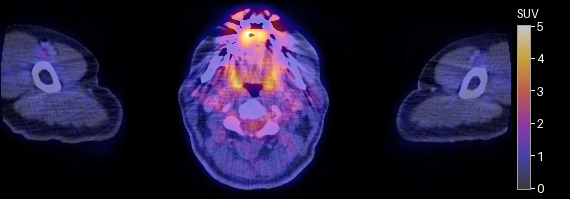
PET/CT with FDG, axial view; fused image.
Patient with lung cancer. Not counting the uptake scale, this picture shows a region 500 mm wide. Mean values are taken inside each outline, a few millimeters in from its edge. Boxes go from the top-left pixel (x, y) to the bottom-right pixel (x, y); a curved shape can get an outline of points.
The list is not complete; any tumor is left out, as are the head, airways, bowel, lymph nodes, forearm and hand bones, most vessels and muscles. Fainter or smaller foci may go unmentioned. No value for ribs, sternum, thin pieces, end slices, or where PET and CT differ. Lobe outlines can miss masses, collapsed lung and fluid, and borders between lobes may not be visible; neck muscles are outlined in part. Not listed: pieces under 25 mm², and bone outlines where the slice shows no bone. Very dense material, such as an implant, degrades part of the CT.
Level of the upper cervical spine.
Structures:
- Left humerus: (459, 66) to (487, 98); SUVmean 0.7
- Right humerus: (32, 60) to (60, 93); SUVmean 0.7
- Cervical vertebrae (parts of two levels): (240, 100) to (265, 118) and (222, 105) to (230, 114) and (272, 106) to (281, 118) and (224, 117) to (237, 127) and (257, 122) to (277, 136) and (229, 123) to (242, 135)
Focal uptake at the level of the upper neck, over 4 cm in front of the spine, near the midline, at (242, 30) to (264, 42): peak SUV 4.9 in this picture.